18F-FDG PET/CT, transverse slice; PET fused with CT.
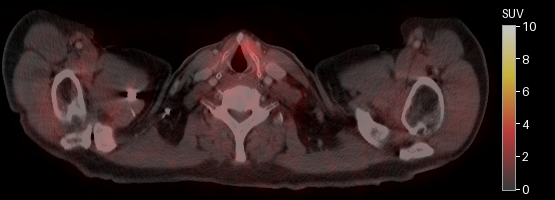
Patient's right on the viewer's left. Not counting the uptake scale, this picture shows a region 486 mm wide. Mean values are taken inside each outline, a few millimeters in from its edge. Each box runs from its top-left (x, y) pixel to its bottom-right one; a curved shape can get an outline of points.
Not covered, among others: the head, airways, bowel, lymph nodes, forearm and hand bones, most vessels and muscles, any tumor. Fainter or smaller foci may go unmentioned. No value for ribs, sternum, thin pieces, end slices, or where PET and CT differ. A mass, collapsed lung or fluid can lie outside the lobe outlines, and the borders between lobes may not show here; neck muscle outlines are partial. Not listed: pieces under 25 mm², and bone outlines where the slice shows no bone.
Lower neck.
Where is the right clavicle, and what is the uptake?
At (93, 124) to (114, 151); mean SUV 1.1.
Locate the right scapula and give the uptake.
At (62, 119) to (93, 147); mean SUV 0.6.
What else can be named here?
Left scapula: (401, 137) to (431, 158); mean SUV 0.6
Right humerus: (52, 68) to (86, 122); mean SUV 0.7
Right paraspinal muscles (part): (200, 124) to (231, 154); mean SUV 0.8
Left clavicle: (356, 110) to (392, 146); mean SUV 0.5
Left paraspinal muscles (part): (248, 126) to (279, 157); mean SUV 0.8
Vertebrae (parts of three levels): (226, 86) to (256, 97) and outline (220, 92) (227, 92) (232, 100) (236, 98) (237, 101) (257, 92) (258, 107) (277, 103) (267, 116) (245, 133) (243, 160) (237, 159) (237, 140) (231, 127) (201, 102) (205, 100) (222, 106) and (275, 113) to (282, 122); mean SUV 0.9
Left humerus: (401, 76) to (443, 136); mean SUV 0.4
A focus of increased uptake lies in the lower neck, near the midline, in front of the spine, at (243, 43) to (252, 52); SUV up to 2.9 here.